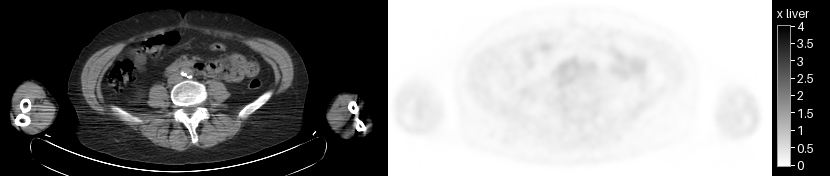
PET/CT with FDG, transverse slice; left: CT; right: PET, darker meaning more uptake.
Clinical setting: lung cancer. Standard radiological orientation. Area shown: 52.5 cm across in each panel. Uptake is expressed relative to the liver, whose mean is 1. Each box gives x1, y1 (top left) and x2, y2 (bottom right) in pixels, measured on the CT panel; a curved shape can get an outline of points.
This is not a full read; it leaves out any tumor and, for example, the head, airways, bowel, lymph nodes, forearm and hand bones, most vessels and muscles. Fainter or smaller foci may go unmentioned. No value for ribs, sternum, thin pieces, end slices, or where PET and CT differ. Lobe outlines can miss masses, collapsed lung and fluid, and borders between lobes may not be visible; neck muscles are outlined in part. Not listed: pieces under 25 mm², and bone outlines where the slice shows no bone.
Level of the iliac crests.
The inferior vena cava is at x1=169 y1=75 x2=179 y2=80. Left deep back muscles x1=198 y1=116 x2=239 y2=145: mean uptake 0.3 times the liver's. The right deep back muscles are at x1=143 y1=121 x2=188 y2=148, mean uptake 0.3 times the liver's. Left psoas, x1=208 y1=81 x2=227 y2=103, mean uptake 0.3 times the liver's. The right psoas is at x1=148 y1=85 x2=167 y2=107, mean uptake 0.3 times the liver's. Left ilium at outline 266,93 270,93 270,95 260,106 244,116 239,115 245,107. Right ilium: x1=116 y1=109 x2=137 y2=120. Vertebrae (parts of two levels) x1=171 y1=81 x2=205 y2=105 and x1=199 y1=108 x2=208 y2=117 and outline 197,111 204,117 194,129 196,141 193,142 188,128 177,116 178,113 183,113 188,119 191,119: mean uptake 0.5 times the liver's.